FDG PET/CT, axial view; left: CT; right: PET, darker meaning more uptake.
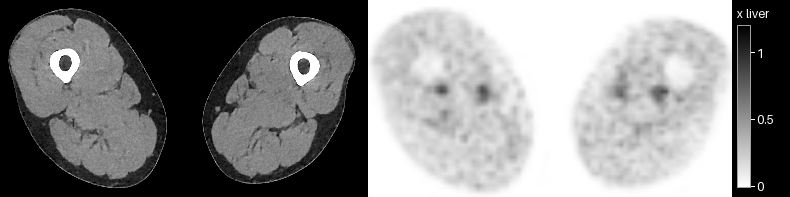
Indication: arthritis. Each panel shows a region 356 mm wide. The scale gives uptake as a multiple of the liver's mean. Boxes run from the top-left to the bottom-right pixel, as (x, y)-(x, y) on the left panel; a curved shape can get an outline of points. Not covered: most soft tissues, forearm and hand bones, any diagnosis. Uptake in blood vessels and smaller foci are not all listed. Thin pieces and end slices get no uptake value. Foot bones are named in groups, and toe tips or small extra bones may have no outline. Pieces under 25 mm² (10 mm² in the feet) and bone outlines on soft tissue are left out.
The slice passes through the thighs.
Outlined structures:
- Left femur: (289, 50)-(319, 84); about 0.1 x liver
- Right femur: (50, 47)-(80, 81); about 0.1 x liver